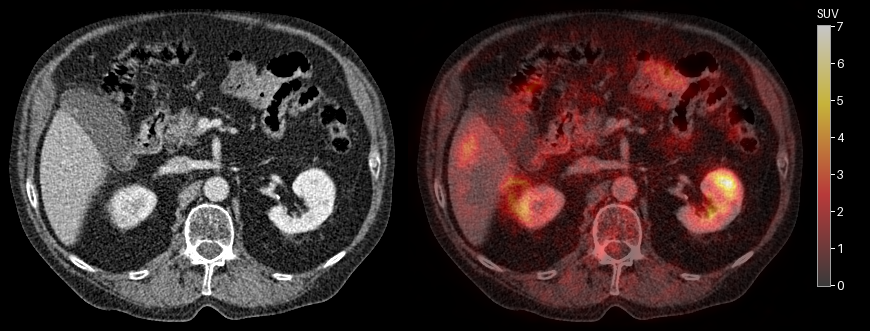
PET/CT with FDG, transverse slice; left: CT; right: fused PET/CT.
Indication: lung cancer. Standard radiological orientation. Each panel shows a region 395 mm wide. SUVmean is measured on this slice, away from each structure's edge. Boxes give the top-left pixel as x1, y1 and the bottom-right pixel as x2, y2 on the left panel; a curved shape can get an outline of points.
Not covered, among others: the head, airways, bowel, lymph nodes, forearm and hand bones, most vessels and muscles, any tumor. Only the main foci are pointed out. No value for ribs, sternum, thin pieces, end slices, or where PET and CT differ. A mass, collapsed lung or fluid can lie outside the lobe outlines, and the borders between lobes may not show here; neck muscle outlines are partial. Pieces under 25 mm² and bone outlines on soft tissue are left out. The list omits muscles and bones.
The slice passes through the abdomen.
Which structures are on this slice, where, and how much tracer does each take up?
Gallbladder x1=62 y1=88 x2=127 y2=158: mean SUV 1.0. Left kidney, x1=268 y1=168 x2=335 y2=232, mean SUV 3.1. Right kidney x1=108 y1=185 x2=156 y2=227: mean SUV 2.4. Liver x1=40 y1=107 x2=105 y2=244: mean SUV 1.3. Pancreas, x1=165 y1=108 x2=196 y2=144, mean SUV 1.4. Aorta x1=203 y1=176 x2=229 y2=201: mean SUV 1.5. IVC, x1=168 y1=156 x2=192 y2=172, mean SUV 1.6. The portal or splenic vein is at x1=197 y1=119 x2=209 y2=130.
On PET there is increased uptake at x1=301 y1=210 x2=305 y2=216 and x1=306 y1=174 x2=327 y2=196, in or next to the left kidney (brightest of these: peak above the display maximum of SUV 7).